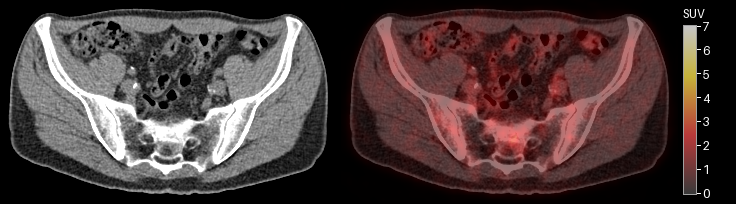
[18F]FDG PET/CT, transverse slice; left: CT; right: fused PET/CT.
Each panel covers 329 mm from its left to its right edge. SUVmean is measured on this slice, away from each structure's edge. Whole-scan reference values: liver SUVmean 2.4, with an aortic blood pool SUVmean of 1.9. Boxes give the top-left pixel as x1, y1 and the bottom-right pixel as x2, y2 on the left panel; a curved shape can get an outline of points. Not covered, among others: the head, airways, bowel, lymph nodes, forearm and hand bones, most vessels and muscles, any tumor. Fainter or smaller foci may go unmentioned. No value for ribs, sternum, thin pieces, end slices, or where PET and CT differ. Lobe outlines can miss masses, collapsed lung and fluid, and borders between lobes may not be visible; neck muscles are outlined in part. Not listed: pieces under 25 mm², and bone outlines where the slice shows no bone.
Pelvis.
Structures:
- Left iliac artery: x1=215 y1=67 x2=220 y2=74
- Right iliac artery: x1=127 y1=67 x2=136 y2=74
- Left iliac vein: x1=212 y1=80 x2=225 y2=94
- Right iliac vein: x1=121 y1=80 x2=133 y2=92
- Left deep back muscles: x1=181 y1=169 x2=193 y2=174
- Right deep back muscles: x1=134 y1=163 x2=159 y2=176
- Left gluteus maximus: outline 292,123 299,123 299,132 288,148 233,176 214,176 247,146 276,135; SUVmean 0.6
- Right gluteus maximus: outline 37,115 48,116 110,153 125,176 101,171 49,145 35,128; SUVmean 0.7
- Left gluteus medius: outline 308,47 319,63 319,75 310,102 297,114 249,137 255,121 300,79 304,71 304,50; SUVmean 0.7
- Right gluteus medius: outline 24,60 55,95 85,116 88,129 75,128 56,115 38,111 27,103 18,80 18,69; SUVmean 0.7
- Left gluteus minimus: outline 300,41 303,46 303,65 299,77 273,103 263,106 264,100 288,77 294,50; SUVmean 0.9
- Right gluteus minimus: outline 35,38 39,41 46,68 73,96 77,105 40,79 34,62; SUVmean 0.8
- Left iliopsoas: x1=221 y1=33 x2=287 y2=97; SUVmean 0.8
- Right iliopsoas: x1=55 y1=43 x2=123 y2=94; SUVmean 0.8
- Left ilium: outline 289,16 302,25 291,49 290,68 285,79 260,101 240,145 230,156 215,163 218,141 234,111 232,104 262,89 277,71 288,40 286,18; SUVmean 1.2
- Right ilium: outline 46,16 49,18 49,37 66,74 90,93 110,100 106,109 113,115 120,140 116,156 98,139 80,98 64,88 50,71 43,41 35,28 35,23; SUVmean 1.4
- Sacrum: x1=107 y1=101 x2=233 y2=174; SUVmean 1.1